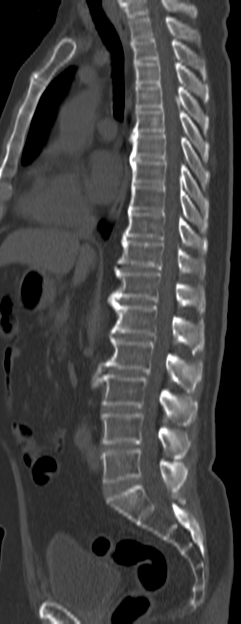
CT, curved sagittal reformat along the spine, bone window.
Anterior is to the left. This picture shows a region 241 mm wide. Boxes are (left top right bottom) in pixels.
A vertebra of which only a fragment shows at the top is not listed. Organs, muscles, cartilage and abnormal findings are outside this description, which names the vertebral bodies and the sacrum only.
T1: (126 0 146 16) (cut by the top edge). T2 at (130 18 151 38). T3 at (134 42 157 61). T4: (136 63 160 83). T5: (137 87 161 107). The T6 vertebra is at (136 111 163 131). T7: (133 135 165 158). The T8 vertebra is at (133 162 166 183). The T9 vertebra is at (131 189 165 209). T10 at (127 213 165 239). T11 at (122 243 163 266). T12 at (119 273 160 299). L1: (116 306 156 333). L2 at (113 339 152 370). L3 at (105 375 144 404). L4: (103 414 141 443). L5 at (103 450 139 482). The sacrum and coccyx are at (105 483 205 614).